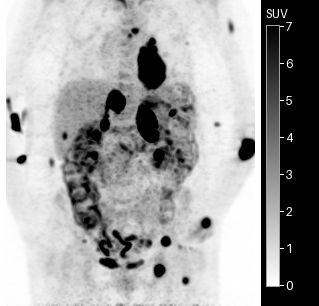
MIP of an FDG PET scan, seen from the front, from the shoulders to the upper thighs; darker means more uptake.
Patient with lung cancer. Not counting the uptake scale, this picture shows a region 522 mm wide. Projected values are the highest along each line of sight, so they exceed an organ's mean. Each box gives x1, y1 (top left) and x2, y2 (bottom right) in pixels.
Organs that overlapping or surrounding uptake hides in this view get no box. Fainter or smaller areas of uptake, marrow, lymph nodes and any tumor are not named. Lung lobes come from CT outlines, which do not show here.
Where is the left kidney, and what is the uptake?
At x1=137 y1=110 x2=184 y2=180; peak over SUV 7, where the scale ends.
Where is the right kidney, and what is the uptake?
At x1=66 y1=119 x2=108 y2=184; peak over SUV 7, where the scale ends.
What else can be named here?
Liver: x1=50 y1=78 x2=172 y2=163; projected value about SUV 2.7
A focus of increased uptake lies at the level of the abdomen, 21 cm right of the midline, at x1=9 y1=112 x2=21 y2=132; peak over SUV 7, where the scale ends. Focal uptake at the level of the abdomen, 20 cm right of the midline, at x1=15 y1=154 x2=26 y2=164: peak over SUV 7, where the scale ends. An area of increased uptake lies in the chest, left of the midline, covering x1=136 y1=36 x2=166 y2=91; peak over SUV 7, where the scale ends. Focal uptake over the left hip bone, at x1=159 y1=235 x2=171 y2=247: peak over SUV 7, where the scale ends. There is a focus of increased uptake at the level of the abdomen, 25 cm left of the midline (peak over SUV 7, where the scale ends), at x1=237 y1=137 x2=254 y2=161. A focus of increased uptake lies over the liver, at x1=105 y1=88 x2=126 y2=115; peak over SUV 7, where the scale ends.
Further increased uptake at x1=118 y1=140 x2=149 y2=159 (peak SUV 6.9 in this picture) lies outside the named organs, though on this projection it may overlap them. There is also increased uptake at x1=65 y1=174 x2=112 y2=256, x1=111 y1=229 x2=137 y2=259, x1=98 y1=257 x2=120 y2=269, x1=81 y1=120 x2=99 y2=145 and x1=168 y1=107 x2=189 y2=126 on this projection (highest among them: peak over SUV 7, where the scale ends).